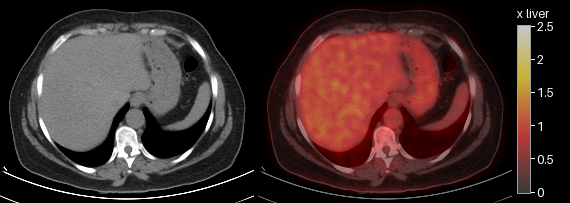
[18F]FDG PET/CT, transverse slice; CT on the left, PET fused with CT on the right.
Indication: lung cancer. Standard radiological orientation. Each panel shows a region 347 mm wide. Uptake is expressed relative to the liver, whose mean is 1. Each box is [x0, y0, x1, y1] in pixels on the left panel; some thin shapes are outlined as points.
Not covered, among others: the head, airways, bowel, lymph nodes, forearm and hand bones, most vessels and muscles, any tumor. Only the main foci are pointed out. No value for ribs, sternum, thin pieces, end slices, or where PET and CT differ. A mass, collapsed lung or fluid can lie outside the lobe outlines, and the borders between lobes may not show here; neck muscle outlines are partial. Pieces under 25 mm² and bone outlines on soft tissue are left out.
Level of the lung bases and upper abdomen.
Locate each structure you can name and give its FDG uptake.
On this slice:
- Liver: [42, 33, 149, 150]; mean uptake on this slice 1.0 times the whole liver's mean
- Left lower lobe: [141, 104, 211, 157]; mean uptake 0.3 times the liver's
- Right lower lobe: outline 126,105 128,107 113,132 111,153 104,162 97,165 84,165 70,159 58,147 77,153 97,149 109,137 116,115; mean uptake 0.5 times the liver's
- Spleen: outline 205,82 210,91 207,104 199,116 190,124 183,126 182,124 189,118 198,88; mean uptake 0.6 times the liver's
- Stomach: [140, 38, 181, 115]; mean uptake 0.8 times the liver's
- Aorta: [125, 108, 144, 127]; mean uptake 0.8 times the liver's
- Inferior vena cava: [115, 97, 122, 103]
- Left deep back muscles: [133, 158, 160, 172]; mean uptake 0.3 times the liver's
- Right deep back muscles: [101, 160, 126, 178]; mean uptake 0.4 times the liver's
- Vertebrae (parts of two levels): [116, 127, 139, 156] and [126, 158, 133, 166]; mean uptake 0.8 times the liver's
- Right ribs: [53, 36, 64, 50] and [38, 75, 41, 94] and [40, 119, 51, 142] and [108, 148, 116, 161] and [75, 164, 95, 172]
- Left ribs: [190, 40, 205, 58] and [212, 76, 216, 97] and [205, 113, 212, 131] and [139, 145, 154, 158] and [172, 149, 191, 163]